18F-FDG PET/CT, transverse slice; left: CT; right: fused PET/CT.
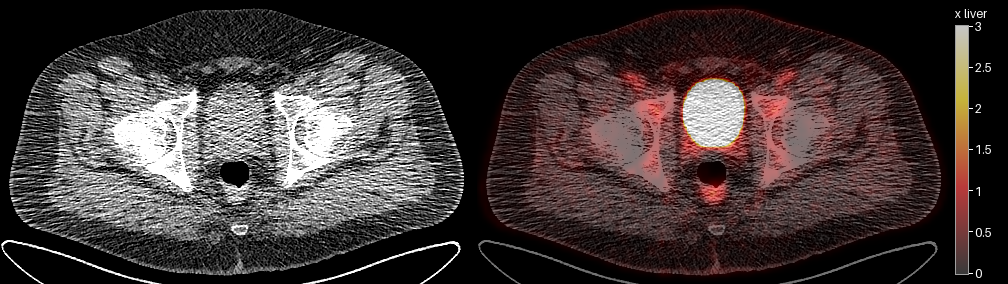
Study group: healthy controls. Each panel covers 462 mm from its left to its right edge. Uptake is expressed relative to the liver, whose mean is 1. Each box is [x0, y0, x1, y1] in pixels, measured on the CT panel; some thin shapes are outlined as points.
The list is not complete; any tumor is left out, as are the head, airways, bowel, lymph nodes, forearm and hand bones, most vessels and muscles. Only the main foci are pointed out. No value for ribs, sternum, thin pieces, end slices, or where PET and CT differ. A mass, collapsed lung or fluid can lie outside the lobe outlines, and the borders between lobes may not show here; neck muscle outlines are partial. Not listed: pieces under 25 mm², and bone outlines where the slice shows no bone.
Pelvic level.
| Structure | Location | Uptake |
|---|---|---|
| urinary bladder | [205, 82, 264, 136] | peak above 3 times the liver's mean, the top of the scale |
| left external iliac or femoral artery | [307, 70, 315, 78] | - |
| right external iliac or femoral artery | [150, 73, 158, 81] | - |
| left external iliac or femoral vein | [294, 75, 307, 86] | - |
| right external iliac or femoral vein | [157, 76, 169, 86] | - |
| left gluteus maximus | [270, 149, 429, 235] | mean uptake 0.2 times the liver's |
| right gluteus maximus | [57, 162, 206, 240] | mean uptake 0.2 times the liver's |
| left gluteus medius | [373, 101, 401, 160] | - |
| right gluteus medius | [62, 112, 90, 160] | mean uptake 0.3 times the liver's |
| left gluteus minimus | [359, 92, 380, 146] | mean uptake 0.2 times the liver's |
| right gluteus minimus | [90, 135, 96, 146] | - |
| left iliopsoas | [311, 67, 350, 100] | mean uptake 0.3 times the liver's |
| right iliopsoas | [116, 75, 146, 100] | mean uptake 0.2 times the liver's |
| left hip bone around the acetabulum | [273, 92, 330, 188] | mean uptake 0.7 times the liver's |
| right hip bone around the acetabulum | [142, 90, 196, 191] | mean uptake 0.6 times the liver's |
| coccyx or lowest sacrum | [231, 226, 247, 234] | - |
| left femur | [304, 106, 352, 157] | mean uptake 0.2 times the liver's |
| right femur | [112, 111, 167, 165] | mean uptake 0.2 times the liver's |